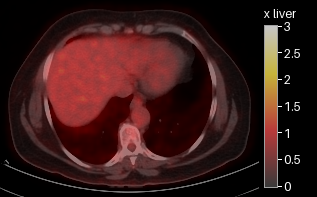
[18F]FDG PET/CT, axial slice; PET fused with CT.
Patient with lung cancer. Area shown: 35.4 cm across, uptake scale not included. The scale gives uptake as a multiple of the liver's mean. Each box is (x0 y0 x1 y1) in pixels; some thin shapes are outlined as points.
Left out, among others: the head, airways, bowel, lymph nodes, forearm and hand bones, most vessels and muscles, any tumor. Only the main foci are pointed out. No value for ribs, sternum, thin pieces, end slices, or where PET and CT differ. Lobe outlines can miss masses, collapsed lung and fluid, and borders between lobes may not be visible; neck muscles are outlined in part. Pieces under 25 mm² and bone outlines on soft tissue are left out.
Lower chest and upper abdomen.
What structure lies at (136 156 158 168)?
Left deep back muscles, mean uptake 0.3 times the liver's.
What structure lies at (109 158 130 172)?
Right deep back muscles, mean uptake 0.3 times the liver's.
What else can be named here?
Vertebrae (parts of two levels): (120 125 142 158) and (130 157 135 163); mean uptake 0.8 times the liver's
Myocardium: (143 47 184 94)
Right lower lobe: (50 96 131 163); mean uptake 0.4 times the liver's
Left upper lobe: (194 47 209 76)
Right ribs: (44 55 51 79) and (45 101 52 127) and (106 149 120 165) and (64 150 90 167)
Left lower lobe: (145 76 210 155); mean uptake 0.3 times the liver's
Left ribs: (182 32 198 46) and (209 64 215 86) and (209 100 215 119) and (187 135 202 154) and (142 143 164 159)
Liver: (48 39 129 121); mean uptake on this slice 0.9 times the whole liver's mean
Aorta: (131 107 150 125); mean uptake 0.8 times the liver's
Right ventricle: (126 41 170 74)
Inferior vena cava: (114 80 131 97); mean uptake 0.7 times the liver's